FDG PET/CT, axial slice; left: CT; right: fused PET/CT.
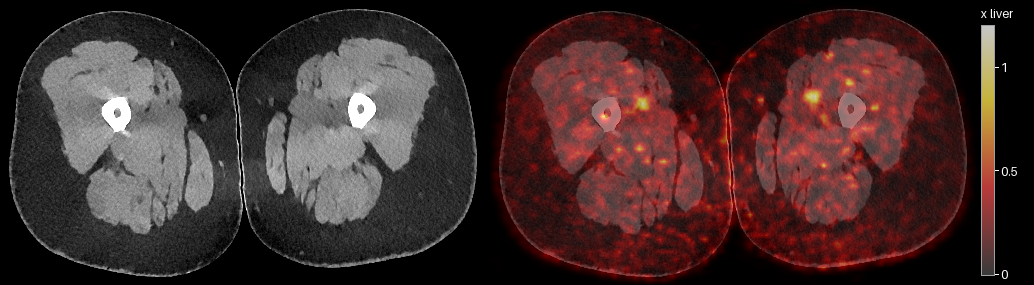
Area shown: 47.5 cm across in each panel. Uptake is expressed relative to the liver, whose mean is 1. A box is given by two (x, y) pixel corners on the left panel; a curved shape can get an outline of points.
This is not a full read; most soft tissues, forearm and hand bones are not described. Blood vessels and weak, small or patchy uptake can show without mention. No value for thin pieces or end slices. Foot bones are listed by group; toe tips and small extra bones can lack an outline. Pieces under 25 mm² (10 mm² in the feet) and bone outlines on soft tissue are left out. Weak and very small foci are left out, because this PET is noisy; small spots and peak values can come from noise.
Thighs.
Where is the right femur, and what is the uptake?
At (101, 96)-(131, 130); mean uptake 0.3 times the liver's.
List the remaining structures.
Left femur: (349, 91)-(375, 127); mean uptake 0.2 times the liver's